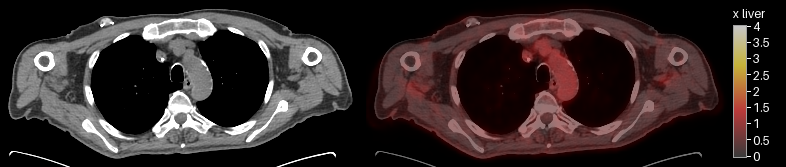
PET/CT with FDG, transverse slice; left: CT; right: fused PET/CT.
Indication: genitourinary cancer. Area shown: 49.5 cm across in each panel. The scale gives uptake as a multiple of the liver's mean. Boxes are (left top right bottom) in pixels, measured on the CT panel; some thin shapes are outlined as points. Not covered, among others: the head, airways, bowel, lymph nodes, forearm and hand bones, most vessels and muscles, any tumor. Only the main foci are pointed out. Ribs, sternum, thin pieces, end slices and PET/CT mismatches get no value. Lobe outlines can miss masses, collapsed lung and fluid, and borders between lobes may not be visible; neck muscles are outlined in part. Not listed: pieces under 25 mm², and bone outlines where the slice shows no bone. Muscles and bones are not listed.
The slice passes through the chest.
The left lower lobe is at (198 106 252 125), mean uptake 0.2 times the liver's. Right lower lobe: (122 118 158 132). Left upper lobe, (197 34 266 111), mean uptake 0.1 times the liver's. The right upper lobe is at (92 38 180 129), mean uptake 0.2 times the liver's. Aorta, (186 60 210 98), mean uptake 1.0 times the liver's.